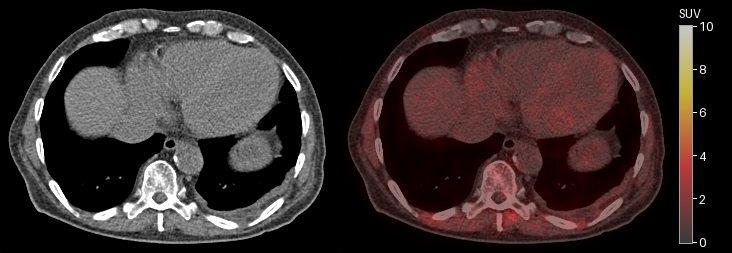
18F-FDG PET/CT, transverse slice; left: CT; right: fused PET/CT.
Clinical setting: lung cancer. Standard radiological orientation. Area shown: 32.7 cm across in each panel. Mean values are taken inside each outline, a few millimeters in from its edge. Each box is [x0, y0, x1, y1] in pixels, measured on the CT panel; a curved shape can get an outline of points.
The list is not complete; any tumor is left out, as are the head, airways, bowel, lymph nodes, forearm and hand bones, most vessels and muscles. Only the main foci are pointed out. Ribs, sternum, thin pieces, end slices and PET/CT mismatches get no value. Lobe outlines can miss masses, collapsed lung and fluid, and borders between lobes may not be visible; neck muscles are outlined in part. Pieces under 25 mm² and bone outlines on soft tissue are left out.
Level of the lung bases and upper abdomen.
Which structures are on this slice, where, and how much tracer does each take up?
Liver [65, 68, 123, 133]: SUVmean about 1.3. Left lower lobe, outline 281,102 297,103 300,114 300,147 295,162 283,161 286,167 280,181 250,203 228,208 210,206 196,188 205,164 199,143 233,138 226,150 212,151 223,154 222,164 229,172 253,176 285,156 284,143 276,131 258,129 261,120, SUVmean about 0.5. The right lower lobe is at [41, 70, 163, 210], SUVmean about 0.4. Right middle lobe, [61, 39, 127, 70], SUVmean about 0.4. Left upper lobe: [279, 82, 297, 102]. Stomach: [234, 139, 269, 166]. Myocardium outline 248,50 269,54 277,65 280,81 269,110 255,124 232,135 205,136 194,132 185,121 182,100 221,65: SUVmean about 1.4. Right atrium [128, 65, 166, 116]: SUVmean about 1.3. The left ventricle is at [202, 57, 270, 122], SUVmean about 1.3. The right ventricle is at [154, 40, 247, 98], SUVmean about 1.1. The aorta is at [174, 143, 203, 175], SUVmean about 1.0. Inferior vena cava [113, 113, 157, 142]: SUVmean about 1.1. Left deep back muscles, [165, 213, 210, 233], SUVmean about 1.7. Right deep back muscles [113, 211, 155, 229]: SUVmean about 1.4. Sternum at [167, 27, 178, 30]. Vertebrae (parts of two levels) [127, 160, 190, 218] and [158, 213, 163, 230]: SUVmean about 1.6. Right ribs at [48, 57, 64, 81] and [35, 99, 43, 119] and [37, 139, 44, 162] and [50, 180, 78, 216] and [123, 203, 130, 211] and [94, 208, 119, 218]. Left ribs: [283, 65, 300, 91] and [301, 111, 308, 135] and [294, 154, 303, 176] and [179, 189, 184, 196] and [250, 199, 281, 224] and [188, 204, 195, 210] and [206, 215, 235, 227].